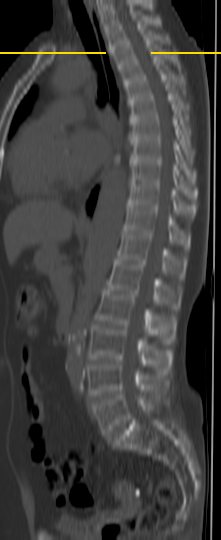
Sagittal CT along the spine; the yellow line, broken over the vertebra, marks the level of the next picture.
Level: T3.
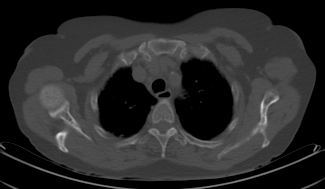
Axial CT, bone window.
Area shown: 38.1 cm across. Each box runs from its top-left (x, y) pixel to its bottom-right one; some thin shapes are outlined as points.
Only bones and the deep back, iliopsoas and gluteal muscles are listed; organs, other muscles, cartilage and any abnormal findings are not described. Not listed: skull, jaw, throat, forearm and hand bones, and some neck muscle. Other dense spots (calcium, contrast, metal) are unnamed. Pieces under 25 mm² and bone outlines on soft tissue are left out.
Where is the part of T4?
At (168, 128) to (185, 144).
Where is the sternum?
At (145, 39) to (184, 54).
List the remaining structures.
Left rib 4: outline (181, 131) (201, 141) (218, 141) (219, 143) (212, 147) (201, 146) (187, 141)
Left rib 3: (228, 118) to (236, 131)
Right rib 4: (120, 137) to (137, 145)
Right humerus: (39, 85) to (66, 111)
Right clavicle: (141, 50) to (151, 60)
Right scapula: outline (66, 102) (70, 114) (80, 124) (86, 136) (72, 128) (65, 138) (67, 151) (63, 151) (55, 141) (55, 135) (64, 127) (63, 121) (49, 112) (62, 107)
Right rib 1: (115, 58) to (131, 68)
Right paraspinal muscles: (137, 137) to (159, 155)
Right rib 2: (91, 95) to (97, 111)
Left scapula: outline (268, 90) (274, 90) (278, 95) (278, 99) (267, 109) (268, 143) (263, 146) (263, 135) (257, 133) (222, 153) (245, 137) (259, 120) (260, 103)
Left rib 2: (232, 84) to (237, 102)
Left clavicle: (179, 47) to (187, 57)
Right rib 3: (95, 126) to (106, 137)
Left paraspinal muscles: (167, 140) to (190, 156)
Left rib 1: (200, 48) to (213, 60)
T3: (152, 101) to (173, 122) and (149, 129) to (173, 156)